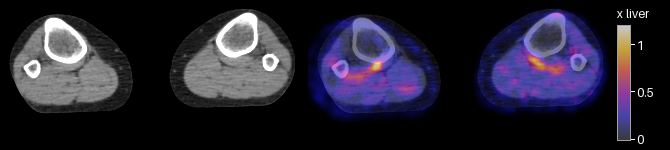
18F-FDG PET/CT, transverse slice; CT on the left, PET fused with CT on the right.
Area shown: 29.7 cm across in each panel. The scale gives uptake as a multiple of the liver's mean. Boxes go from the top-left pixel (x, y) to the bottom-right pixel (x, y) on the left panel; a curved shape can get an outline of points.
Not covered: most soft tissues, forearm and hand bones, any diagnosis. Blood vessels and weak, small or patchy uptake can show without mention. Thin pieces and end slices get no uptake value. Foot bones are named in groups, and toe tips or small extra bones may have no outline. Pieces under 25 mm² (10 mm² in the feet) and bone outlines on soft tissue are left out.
Lower legs.
Outlined structures:
- Left fibula: (263, 54) to (278, 70)
- Right fibula: (24, 60) to (39, 77)
- Left tibia: (216, 13) to (257, 57); mean uptake 0.1 times the liver's
- Right tibia: (44, 18) to (86, 63); mean uptake 0.1 times the liver's
A focus of increased uptake lies in the right lower leg, next to the right tibia, at (63, 62) to (72, 70); peak over 1.2 x liver, where the scale ends. There is a focus of increased uptake in the left lower leg, next to the left tibia (peak uptake 1.0 times the liver's mean), at (222, 58) to (236, 68). Blood vessels and other physiologic uptake can look like this, as can disease.